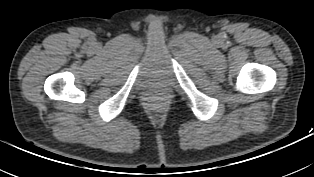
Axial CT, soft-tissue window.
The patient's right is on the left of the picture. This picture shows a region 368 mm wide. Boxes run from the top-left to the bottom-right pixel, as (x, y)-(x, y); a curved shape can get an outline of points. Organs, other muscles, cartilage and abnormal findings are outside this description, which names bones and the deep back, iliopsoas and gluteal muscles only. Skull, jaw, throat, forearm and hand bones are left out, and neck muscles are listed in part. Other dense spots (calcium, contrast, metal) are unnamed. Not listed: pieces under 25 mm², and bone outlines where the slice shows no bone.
Pelvic level.
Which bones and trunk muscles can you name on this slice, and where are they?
[{"structure": "left ischiopubic ramus and ischium", "location": "outline (171, 59) (178, 63) (198, 91) (217, 101) (216, 109) (209, 118) (199, 119) (194, 114) (191, 101) (175, 75)"}, {"structure": "right ischiopubic ramus and ischium", "location": "outline (136, 66) (138, 71) (119, 113) (108, 121) (104, 120) (99, 113) (99, 106) (122, 88)"}, {"structure": "left femur", "location": "(237, 63)-(276, 93)"}, {"structure": "right femur", "location": "(44, 72)-(84, 102)"}, {"structure": "left gluteus maximus", "location": "(180, 103)-(269, 149)"}, {"structure": "right gluteus maximus", "location": "(46, 113)-(138, 150)"}, {"structure": "left iliopsoas muscle", "location": "(229, 47)-(246, 66)"}]